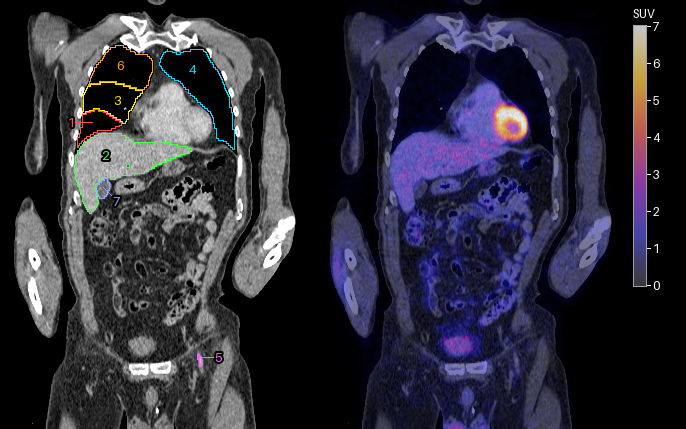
FDG PET/CT, coronal reformat; CT on the left, PET fused with CT on the right.
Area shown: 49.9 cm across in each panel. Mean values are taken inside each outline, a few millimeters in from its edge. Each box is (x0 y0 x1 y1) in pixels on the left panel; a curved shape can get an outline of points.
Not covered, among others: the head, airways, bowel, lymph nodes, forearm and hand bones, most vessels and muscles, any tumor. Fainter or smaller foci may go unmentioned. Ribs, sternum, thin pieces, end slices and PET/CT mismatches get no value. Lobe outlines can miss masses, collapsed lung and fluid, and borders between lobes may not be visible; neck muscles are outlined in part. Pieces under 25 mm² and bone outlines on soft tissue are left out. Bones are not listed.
The plane lies in the front part of the trunk.
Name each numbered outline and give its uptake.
1: lower lobe of the right lung, mean SUV 0.3
2: liver, mean SUV 1.8
3: middle lobe of the right lung, mean SUV 0.3
4: upper lobe of the left lung, mean SUV 0.3
5: left femoral artery
6: upper lobe of the right lung, mean SUV 0.3
7: gallbladder, mean SUV 0.8
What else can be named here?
Bladder: (129 337 153 355); SUV up to 2.7 here
Stomach with its contents: (115 178 144 192) and (162 159 184 175); mean SUV 1.3
Heart muscle: (180 105 213 141); mean SUV 6.1
Right atrium: (133 101 140 111)
Left ventricle: (188 111 208 138); mean SUV 4.7
Right ventricle: (141 82 190 143); mean SUV 1.6